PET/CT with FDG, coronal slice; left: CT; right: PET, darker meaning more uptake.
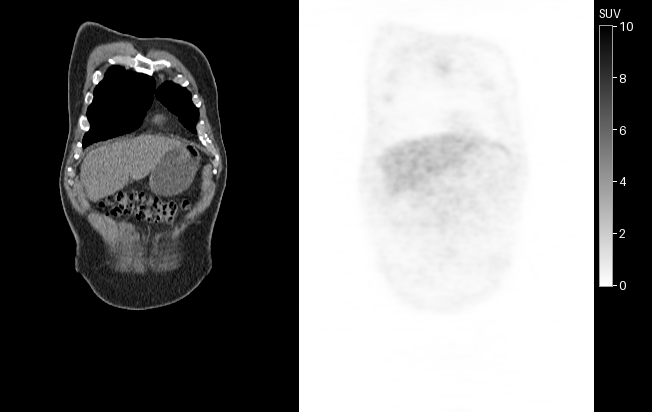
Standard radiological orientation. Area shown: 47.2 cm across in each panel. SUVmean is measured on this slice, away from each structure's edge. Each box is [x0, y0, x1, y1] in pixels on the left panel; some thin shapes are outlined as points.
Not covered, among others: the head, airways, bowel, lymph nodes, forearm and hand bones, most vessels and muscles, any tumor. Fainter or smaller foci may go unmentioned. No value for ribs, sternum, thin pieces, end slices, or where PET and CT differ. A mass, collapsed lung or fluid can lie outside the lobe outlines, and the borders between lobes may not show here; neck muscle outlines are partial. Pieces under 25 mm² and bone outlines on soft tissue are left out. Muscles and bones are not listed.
The plane lies in the front part of the trunk.
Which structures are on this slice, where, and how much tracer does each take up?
The liver is at [80, 135, 182, 199], SUVmean 2.1. Right middle lobe, [82, 97, 150, 145], SUVmean 0.2. Left upper lobe [155, 82, 198, 132]: SUVmean 0.2. The right upper lobe is at [94, 67, 154, 100], SUVmean 0.3. The stomach is at [149, 144, 199, 196], SUVmean 1.1. Right ventricle at [155, 116, 163, 123].